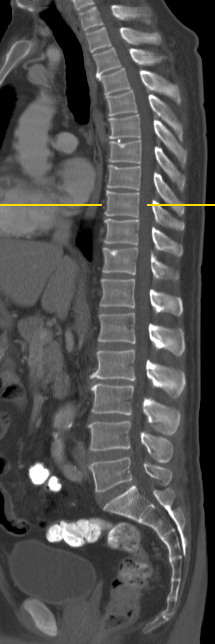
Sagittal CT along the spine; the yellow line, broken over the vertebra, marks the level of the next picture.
The slice is at T9.
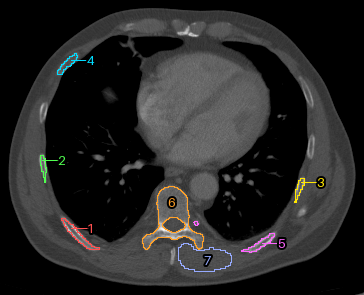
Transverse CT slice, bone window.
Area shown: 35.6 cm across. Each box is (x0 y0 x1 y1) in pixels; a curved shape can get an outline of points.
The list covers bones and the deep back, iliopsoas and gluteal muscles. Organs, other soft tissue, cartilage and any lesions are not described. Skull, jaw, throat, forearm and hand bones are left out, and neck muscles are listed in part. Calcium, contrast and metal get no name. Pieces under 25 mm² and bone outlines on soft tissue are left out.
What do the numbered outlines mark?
1: right rib 9
2: right rib 8
3: left rib 8
4: right rib 6
5: left rib 9
6: T9
7: left paraspinal muscles
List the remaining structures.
Part of T8: (171 248 174 263)
Left rib 6: (300 78 313 106)
Left rib 7: (308 135 313 159)
Right rib 7: (40 103 46 122)
Sternum: (179 30 193 36)
Left scapula: (298 207 305 215)
Right paraspinal muscles: (112 243 168 272)